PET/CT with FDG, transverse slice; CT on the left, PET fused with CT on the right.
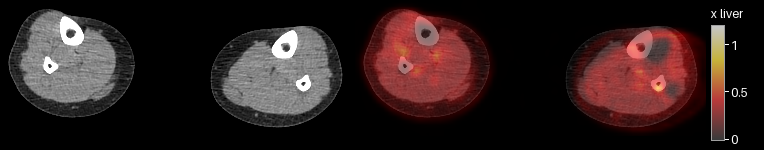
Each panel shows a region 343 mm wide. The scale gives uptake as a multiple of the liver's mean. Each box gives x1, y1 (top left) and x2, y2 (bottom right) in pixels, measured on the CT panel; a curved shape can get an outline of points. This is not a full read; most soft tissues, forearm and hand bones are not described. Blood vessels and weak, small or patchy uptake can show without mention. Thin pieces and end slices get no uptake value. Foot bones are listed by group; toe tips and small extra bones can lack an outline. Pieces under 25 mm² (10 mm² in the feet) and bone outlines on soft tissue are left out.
The slice passes through the lower legs.
Left fibula at x1=296 y1=75 x2=310 y2=91. The right fibula is at x1=43 y1=56 x2=57 y2=73. The left tibia is at x1=272 y1=30 x2=297 y2=59, mean uptake 0.3 times the liver's. Right tibia x1=59 y1=16 x2=83 y2=46: mean uptake 0.1 times the liver's.